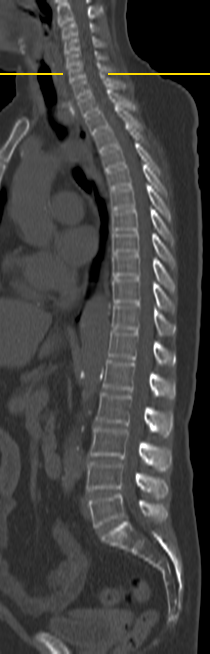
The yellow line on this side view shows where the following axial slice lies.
The line crosses the C6 vertebral body.
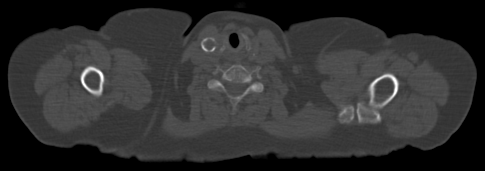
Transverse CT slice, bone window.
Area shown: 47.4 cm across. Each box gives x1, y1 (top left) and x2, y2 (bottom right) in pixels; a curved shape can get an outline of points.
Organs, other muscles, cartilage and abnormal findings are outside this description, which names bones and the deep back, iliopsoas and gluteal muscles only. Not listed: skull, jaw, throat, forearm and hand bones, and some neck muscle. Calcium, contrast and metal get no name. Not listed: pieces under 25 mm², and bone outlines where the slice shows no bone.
C6 vertebra: x1=213 y1=65 x2=261 y2=82 and x1=230 y1=91 x2=251 y2=113 and x1=210 y1=86 x2=224 y2=91. Part of C7 at x1=245 y1=83 x2=263 y2=91 and x1=208 y1=80 x2=224 y2=88. Left clavicle: x1=338 y1=106 x2=353 y2=121. Left humerus: x1=364 y1=72 x2=399 y2=113. The right humerus is at x1=80 y1=65 x2=104 y2=97. Left scapula at x1=356 y1=102 x2=380 y2=123. The left deep back muscles (part) are at x1=241 y1=101 x2=264 y2=122. Right deep back muscles (part): x1=202 y1=100 x2=224 y2=120.